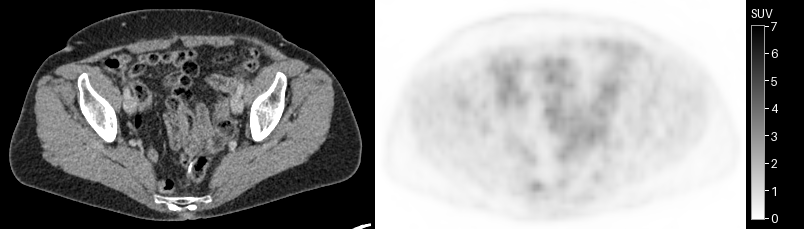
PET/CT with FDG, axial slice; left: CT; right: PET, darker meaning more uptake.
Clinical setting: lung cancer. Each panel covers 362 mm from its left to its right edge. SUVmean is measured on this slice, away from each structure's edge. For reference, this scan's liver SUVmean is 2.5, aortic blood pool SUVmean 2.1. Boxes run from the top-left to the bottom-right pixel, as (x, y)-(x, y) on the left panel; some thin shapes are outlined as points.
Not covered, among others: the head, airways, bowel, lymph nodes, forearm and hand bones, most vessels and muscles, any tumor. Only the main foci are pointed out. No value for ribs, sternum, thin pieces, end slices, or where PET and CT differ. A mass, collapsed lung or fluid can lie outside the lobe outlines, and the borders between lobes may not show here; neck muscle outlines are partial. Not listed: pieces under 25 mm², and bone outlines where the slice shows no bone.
The slice passes through the pelvis.
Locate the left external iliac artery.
At (237, 80)-(243, 93).
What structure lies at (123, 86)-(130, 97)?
Right external iliac artery.
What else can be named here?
Right gluteus maximus: outline (46, 141) (79, 146) (125, 167) (147, 189) (153, 203) (141, 202) (108, 183) (80, 176) (57, 165) (44, 153); mean SUV 0.7
Right iliac vein: (123, 97)-(136, 114)
Left gluteus minimus: outline (295, 78) (305, 81) (302, 99) (284, 128) (274, 133) (288, 108) (292, 81); mean SUV 0.8
Left gluteus medius: (272, 81)-(330, 142); mean SUV 0.9
Right gluteus minimus: outline (61, 83) (70, 84) (77, 108) (94, 133) (84, 128) (67, 111) (58, 94); mean SUV 1.0
Right gluteus medius: (37, 91)-(97, 148); mean SUV 0.9
Right iliopsoas muscle: outline (71, 66) (93, 67) (107, 75) (119, 89) (119, 103) (112, 106) (85, 74) (66, 76) (64, 71); mean SUV 0.9
Left iliac bone: (251, 72)-(285, 140); mean SUV 1.1
Right iliac bone: (78, 75)-(116, 140); mean SUV 1.3
Left external iliac vein: (231, 92)-(242, 113)
Left iliopsoas muscle: (244, 60)-(297, 100); mean SUV 1.0
Sacrum: (155, 195)-(210, 210)
Left gluteus maximus: outline (301, 138) (319, 138) (316, 150) (307, 159) (265, 177) (231, 199) (221, 199) (224, 184) (249, 164) (274, 147); mean SUV 0.7